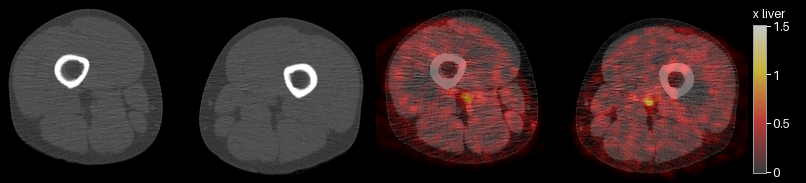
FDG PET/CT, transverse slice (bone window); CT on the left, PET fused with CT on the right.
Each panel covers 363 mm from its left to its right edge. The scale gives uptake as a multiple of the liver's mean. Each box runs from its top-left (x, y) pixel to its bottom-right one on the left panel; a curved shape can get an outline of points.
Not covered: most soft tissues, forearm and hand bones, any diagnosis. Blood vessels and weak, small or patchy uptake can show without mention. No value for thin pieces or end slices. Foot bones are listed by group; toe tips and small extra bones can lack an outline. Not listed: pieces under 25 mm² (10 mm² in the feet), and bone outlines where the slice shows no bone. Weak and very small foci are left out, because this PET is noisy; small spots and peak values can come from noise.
Thigh level.
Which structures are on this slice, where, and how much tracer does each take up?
[{"structure": "left femur", "location": "(283, 62) to (317, 98)", "uptake": "mean uptake 0.2 times the liver's"}, {"structure": "right femur", "location": "(54, 53) to (89, 89)", "uptake": "mean uptake 0.2 times the liver's"}]